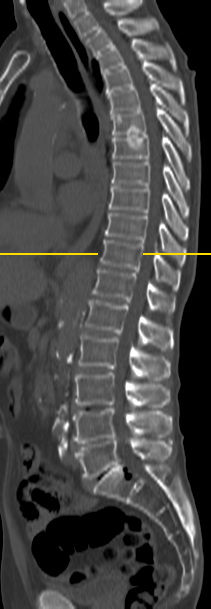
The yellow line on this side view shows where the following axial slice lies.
The slice is at T11.
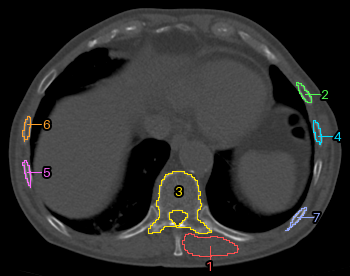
Axial CT, bone window.
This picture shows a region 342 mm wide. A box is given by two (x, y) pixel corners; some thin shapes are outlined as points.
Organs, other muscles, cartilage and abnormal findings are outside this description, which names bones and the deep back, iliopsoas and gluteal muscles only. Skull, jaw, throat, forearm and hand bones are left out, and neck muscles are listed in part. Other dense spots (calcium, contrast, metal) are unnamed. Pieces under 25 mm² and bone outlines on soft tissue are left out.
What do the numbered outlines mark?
1: left paraspinal muscles
2: left rib 7
3: T11
4: left rib 8
5: right rib 9
6: right rib 8
7: left rib 10
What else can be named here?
Part of T10: (175, 236)-(181, 255)
Left rib 9: (315, 159)-(321, 182)
Left rib 11: outline (204, 206) (212, 218) (224, 227) (249, 234) (254, 238) (239, 241) (213, 230) (200, 217)
Right rib 7: (38, 70)-(55, 92)
Right rib 10: (45, 214)-(67, 235)
Right rib 11: outline (151, 206) (155, 207) (156, 215) (142, 231) (126, 238) (116, 238) (119, 234) (140, 223) (147, 216)
Right paraspinal muscles: (119, 233)-(172, 253)